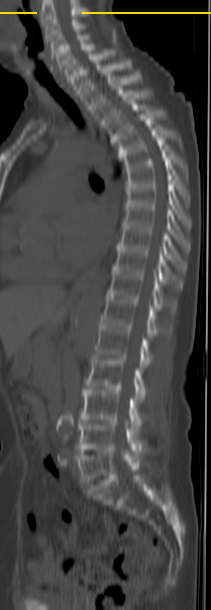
The yellow line on this side view shows where the following axial slice lies.
The slice is at C2.
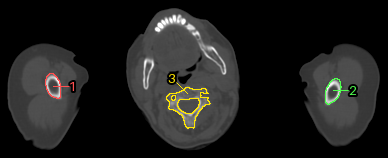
Axial CT, bone window.
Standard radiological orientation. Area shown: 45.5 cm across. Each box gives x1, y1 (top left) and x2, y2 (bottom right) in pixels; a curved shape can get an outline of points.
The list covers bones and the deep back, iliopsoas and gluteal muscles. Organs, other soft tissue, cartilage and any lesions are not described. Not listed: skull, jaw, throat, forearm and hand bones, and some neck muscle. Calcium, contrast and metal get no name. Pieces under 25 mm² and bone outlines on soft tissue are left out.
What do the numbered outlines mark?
1: right humerus
2: left humerus
3: C2 vertebra